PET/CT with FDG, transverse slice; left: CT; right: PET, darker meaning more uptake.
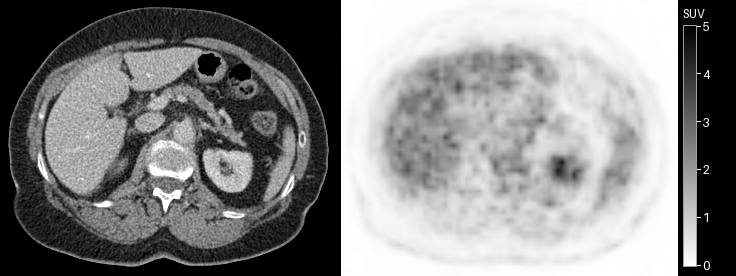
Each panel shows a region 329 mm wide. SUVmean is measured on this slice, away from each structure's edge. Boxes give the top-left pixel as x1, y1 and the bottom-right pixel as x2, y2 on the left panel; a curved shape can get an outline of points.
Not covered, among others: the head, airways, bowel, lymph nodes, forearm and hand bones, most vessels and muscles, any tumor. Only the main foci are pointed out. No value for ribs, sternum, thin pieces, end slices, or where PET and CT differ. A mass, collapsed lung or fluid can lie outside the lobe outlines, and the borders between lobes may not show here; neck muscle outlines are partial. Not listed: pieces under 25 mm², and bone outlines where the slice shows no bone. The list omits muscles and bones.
The slice passes through the abdomen.
| Structure | Location | Uptake |
|---|---|---|
| left adrenal gland | x1=200 y1=119 x2=216 y2=132 | - |
| right adrenal gland | x1=128 y1=128 x2=139 y2=135 | - |
| left kidney | x1=203 y1=150 x2=251 y2=192 | SUVmean about 2.3, similar to the liver |
| liver | x1=45 y1=47 x2=204 y2=195 | SUVmean about 2.2 |
| pancreas | x1=163 y1=85 x2=214 y2=113 and x1=223 y1=127 x2=245 y2=146 | SUVmean about 1.4, below the liver |
| spleen | x1=262 y1=124 x2=295 y2=201 | SUVmean about 1.9, similar to the liver |
| stomach | x1=194 y1=51 x2=227 y2=83 | SUVmean about 1.3, below the liver |
| aorta | x1=172 y1=122 x2=194 y2=143 | SUVmean about 1.7, below the liver |
| inferior vena cava | x1=135 y1=113 x2=162 y2=132 | SUVmean about 1.4, below the liver |
| portal and splenic vein | x1=146 y1=96 x2=167 y2=109 and x1=209 y1=114 x2=227 y2=135 and x1=177 y1=96 x2=187 y2=103 | - |